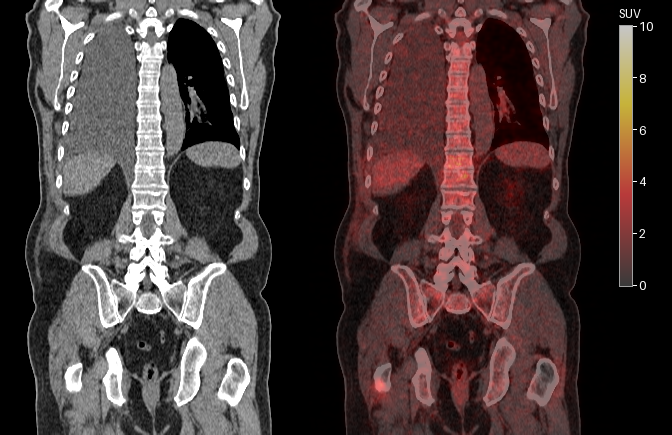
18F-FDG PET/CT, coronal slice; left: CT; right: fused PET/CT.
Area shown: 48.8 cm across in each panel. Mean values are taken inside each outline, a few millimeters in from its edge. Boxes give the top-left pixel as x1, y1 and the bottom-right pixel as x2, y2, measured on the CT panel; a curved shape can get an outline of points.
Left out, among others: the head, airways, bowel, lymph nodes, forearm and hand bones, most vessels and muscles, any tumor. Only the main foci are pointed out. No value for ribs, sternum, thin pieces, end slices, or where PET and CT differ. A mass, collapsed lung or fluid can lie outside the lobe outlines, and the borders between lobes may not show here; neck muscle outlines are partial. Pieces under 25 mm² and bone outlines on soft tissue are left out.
The plane lies in the back part of the trunk.
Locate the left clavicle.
At x1=217 y1=0 x2=223 y2=1.
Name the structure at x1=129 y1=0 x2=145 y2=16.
Right deep back muscles, SUVmean 1.0.
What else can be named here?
Left femur: x1=217 y1=358 x2=248 y2=406; SUVmean 0.6
Right gluteus medius: x1=53 y1=272 x2=97 y2=357; SUVmean 0.8
Aorta: x1=159 y1=64 x2=184 y2=155; SUVmean 1.4, below the liver
Left gluteus medius: x1=206 y1=274 x2=253 y2=355; SUVmean 0.8
Right femur: x1=65 y1=364 x2=81 y2=391; SUVmean 1.2
Left scapula: outline 222,17 226,17 227,19 240,17 241,19 238,30 238,40 241,56 242,74 244,77 245,91 247,94 247,106 245,110 243,110 240,106 243,81 240,70 237,36 235,35 234,30 221,20 and x1=249 y1=0 x2=261 y2=5; SUVmean 1.2
Liver: x1=63 y1=150 x2=114 y2=194; SUVmean 2.3
Left upper lobe: x1=167 y1=19 x2=222 y2=74; SUVmean 0.5, well below the liver
Right ilium: x1=82 y1=264 x2=118 y2=327; SUVmean 1.8
Right psoas: x1=117 y1=195 x2=130 y2=231; SUVmean 0.8
Left psoas: x1=166 y1=201 x2=181 y2=233; SUVmean 1.1
Right hip bone: x1=102 y1=349 x2=125 y2=406; SUVmean 1.4
Left gluteus minimus: x1=207 y1=341 x2=217 y2=350
Sacrum: x1=110 y1=279 x2=161 y2=321 and x1=159 y1=281 x2=186 y2=320; SUVmean 1.9
Right scapula: outline 46,0 61,0 61,3 57,9 58,11 58,14 60,15 61,17 64,17 64,18 66,19 67,21 69,22 80,22 81,21 82,22 84,21 84,23 83,25 82,25 81,27 79,28 79,29 75,29 74,31 73,31 72,33 70,34 70,35 68,35 67,36 67,38 64,43 64,48 63,49 63,53 62,54 62,76 61,77 61,80 59,82 59,85 56,90 56,98 59,103 59,108 58,110 56,110 54,106 54,97 56,93 56,90 57,89 57,84 60,78 60,66 61,65 61,62 62,61 62,47 63,46 63,43 64,42 64,39 65,38 65,32 62,27 62,22 60,20 60,17 58,13 56,12 55,10 48,10 48,9 46,8 45,6 45,4 46,3; SUVmean 0.9
Left ribs: x1=180 y1=9 x2=196 y2=18 and x1=166 y1=24 x2=171 y2=31 and x1=207 y1=28 x2=216 y2=36 and x1=162 y1=41 x2=165 y2=50 and x1=218 y1=41 x2=224 y2=53 and x1=223 y1=58 x2=229 y2=68 and x1=227 y1=75 x2=233 y2=85 and x1=230 y1=94 x2=234 y2=106 and x1=234 y1=116 x2=238 y2=130 and x1=240 y1=146 x2=244 y2=158 and x1=244 y1=178 x2=248 y2=188 and x1=235 y1=210 x2=238 y2=216
Spleen: x1=185 y1=142 x2=239 y2=168; SUVmean 1.9, below the liver
Left deep back muscles: x1=156 y1=0 x2=172 y2=16; SUVmean 1.0
Left ilium: x1=181 y1=262 x2=225 y2=329; SUVmean 1.5
Vertebrae (parts of 18 levels): x1=148 y1=0 x2=154 y2=3 and x1=145 y1=7 x2=156 y2=16 and x1=129 y1=9 x2=136 y2=16 and x1=165 y1=9 x2=172 y2=16 and x1=139 y1=19 x2=160 y2=27 and x1=136 y1=28 x2=145 y2=36 and x1=156 y1=28 x2=164 y2=36 and x1=140 y1=43 x2=162 y2=57 and x1=139 y1=60 x2=160 y2=74 and x1=138 y1=73 x2=158 y2=89 and x1=137 y1=88 x2=158 y2=102 and x1=137 y1=105 x2=159 y2=117 and x1=137 y1=118 x2=160 y2=132 and x1=136 y1=135 x2=163 y2=149 and x1=135 y1=152 x2=163 y2=168 and x1=131 y1=171 x2=167 y2=186 and x1=132 y1=189 x2=166 y2=209 and x1=132 y1=212 x2=142 y2=222 and x1=152 y1=212 x2=162 y2=224 and outline 136,227 139,229 140,242 142,238 146,240 149,240 151,236 154,238 156,229 159,229 165,236 172,238 170,243 159,244 158,260 153,258 148,246 144,247 144,252 136,260 136,242 119,241 118,236 120,234 130,236 and x1=129 y1=247 x2=134 y2=258 and x1=159 y1=247 x2=164 y2=260 and x1=132 y1=255 x2=161 y2=276 and outline 129,264 133,276 139,276 144,272 141,280 138,280 135,284 128,276 124,276 127,273 127,266 and outline 163,266 166,266 166,273 168,276 164,276 160,284 157,286 156,283 151,280 150,274 155,277 160,277 162,275; SUVmean 2.6 away from the foci
Right gluteus maximus: x1=68 y1=412 x2=81 y2=430 and x1=51 y1=334 x2=64 y2=353 and x1=54 y1=356 x2=60 y2=368; SUVmean 1.0
Right ribs: x1=107 y1=13 x2=119 y2=20 and x1=126 y1=26 x2=133 y2=33 and x1=84 y1=34 x2=93 y2=44 and x1=135 y1=43 x2=140 y2=51 and x1=76 y1=52 x2=81 y2=63 and x1=70 y1=71 x2=76 y2=81 and x1=66 y1=86 x2=73 y2=98 and x1=65 y1=103 x2=71 y2=113 and x1=62 y1=122 x2=67 y2=134 and x1=58 y1=146 x2=62 y2=160 and x1=56 y1=174 x2=60 y2=186 and x1=63 y1=204 x2=67 y2=213
Left hip bone: x1=174 y1=337 x2=205 y2=406; SUVmean 1.4
Focal uptake in the spine, at x1=148 y1=172 x2=158 y2=181: peak SUV 5.0 in this picture. There is a focus of increased uptake in the spine (peak SUV 4.6 in this picture), at x1=145 y1=161 x2=151 y2=166. There is a focus of increased uptake in the spine (peak SUV 4.5 in this picture), at x1=148 y1=157 x2=153 y2=158. Focal uptake in the spine, at x1=140 y1=156 x2=144 y2=158: peak SUV 4.4 in this picture.